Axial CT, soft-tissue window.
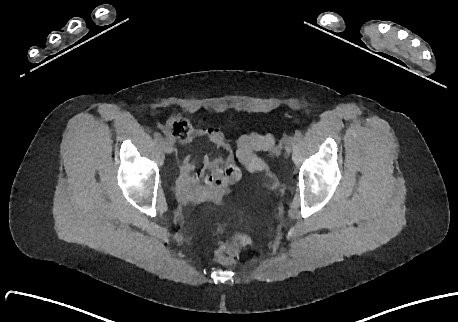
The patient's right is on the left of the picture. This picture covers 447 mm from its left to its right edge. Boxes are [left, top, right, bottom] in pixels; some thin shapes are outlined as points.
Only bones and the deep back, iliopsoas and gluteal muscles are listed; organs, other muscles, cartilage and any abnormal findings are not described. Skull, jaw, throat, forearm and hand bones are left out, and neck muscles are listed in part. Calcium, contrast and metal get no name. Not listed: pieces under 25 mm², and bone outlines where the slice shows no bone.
The slice passes through the pelvis.
| Structure | Location |
|---|---|
| left ilium and acetabulum | [298, 138, 340, 217] |
| right ilium and acetabulum | [117, 140, 159, 217] |
| coccyx or lowest sacrum | [211, 270, 233, 283] |
| left gluteus maximus | outline 397,189 402,196 402,222 387,239 285,279 263,280 255,276 255,270 264,261 298,241 365,223 391,200 |
| right gluteus maximus | outline 63,184 73,202 87,215 134,230 187,261 196,270 196,282 158,276 111,252 63,236 55,222 55,203 58,189 |
| left gluteus medius | [326, 129, 396, 225] |
| right gluteus medius | [61, 130, 108, 217] |
| left gluteus minimus | [329, 130, 357, 208] |
| right gluteus minimus | [95, 136, 125, 203] |
| left iliopsoas | [291, 112, 341, 160] |
| right iliopsoas | [114, 113, 163, 159] |